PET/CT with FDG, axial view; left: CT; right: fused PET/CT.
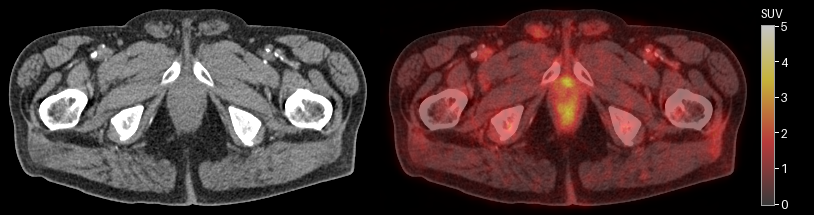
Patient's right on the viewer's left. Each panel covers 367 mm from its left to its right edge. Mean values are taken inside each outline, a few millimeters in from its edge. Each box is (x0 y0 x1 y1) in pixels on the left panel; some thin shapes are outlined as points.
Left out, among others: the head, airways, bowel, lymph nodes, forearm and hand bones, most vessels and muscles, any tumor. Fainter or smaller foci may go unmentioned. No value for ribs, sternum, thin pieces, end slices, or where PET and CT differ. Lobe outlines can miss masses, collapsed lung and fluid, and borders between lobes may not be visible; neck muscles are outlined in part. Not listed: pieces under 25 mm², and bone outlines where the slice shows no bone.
The slice passes through the pelvis.
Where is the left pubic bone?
At (193 62 212 87).
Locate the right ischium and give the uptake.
At (112 105 142 140); SUVmean 1.5.
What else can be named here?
Left iliopsoas: (286 70 303 89); SUVmean 1.0
Left ischium: (229 107 260 144); SUVmean 1.4
Right pubic bone: (161 62 179 84)
Left femur: (285 89 332 130); SUVmean 0.9
Left gluteus maximus: (203 141 336 189); SUVmean 0.8
Right iliopsoas: (69 64 88 86); SUVmean 0.9
Right femur: (39 89 87 130); SUVmean 1.0
Right gluteus maximus: (30 136 171 190); SUVmean 0.7